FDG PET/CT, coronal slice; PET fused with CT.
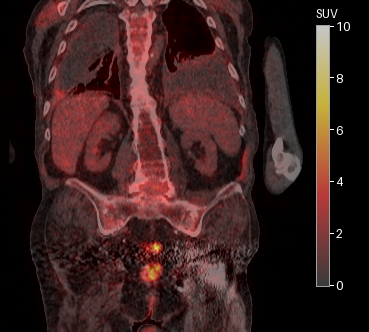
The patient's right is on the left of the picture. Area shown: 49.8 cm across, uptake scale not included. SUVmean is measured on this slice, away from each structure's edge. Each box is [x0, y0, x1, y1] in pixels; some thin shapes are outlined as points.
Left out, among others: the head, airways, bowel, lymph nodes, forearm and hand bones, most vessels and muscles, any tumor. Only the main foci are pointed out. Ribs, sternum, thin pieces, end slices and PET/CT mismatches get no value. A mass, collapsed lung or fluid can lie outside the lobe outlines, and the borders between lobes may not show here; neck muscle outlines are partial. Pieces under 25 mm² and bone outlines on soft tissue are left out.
The plane lies in the back part of the trunk.
| Structure | Location | Uptake |
|---|---|---|
| left kidney | [180, 131, 217, 175] | SUVmean 1.4 |
| right kidney | [84, 113, 118, 170] | SUVmean 1.9 |
| liver | [51, 92, 108, 173] | SUVmean 2.0 |
| left lower lobe | [162, 0, 214, 70] | SUVmean 0.5 |
| right lower lobe | outline 109,58 110,61 106,68 106,78 102,81 103,87 97,87 99,83 98,80 95,81 92,87 87,85 96,80 99,69 107,63 and [110, 66, 118, 95] and [77, 84, 83, 91] and [105, 84, 108, 89] | - |
| spleen | [169, 94, 240, 155] | SUVmean 1.6 |
| aorta | [147, 36, 163, 70] | - |
| left gluteus maximus | [188, 296, 207, 323] | - |
| right gluteus maximus | [79, 285, 117, 327] and [51, 231, 75, 265] | SUVmean 0.7 |
| left gluteus medius | [206, 193, 246, 247] | SUVmean 0.8 |
| right gluteus medius | [51, 188, 95, 232] | SUVmean 0.8 |
| left psoas | [166, 131, 184, 188] | SUVmean 1.0 |
| left iliopsoas | [188, 191, 212, 202] | SUVmean 1.0 |
| right psoas | [112, 137, 132, 185] | SUVmean 1.2 |
| left ilium | [180, 204, 209, 235] and [211, 182, 241, 203] | SUVmean 1.9 |
| left hip bone | [185, 249, 198, 262] | - |
| left ischium | [178, 285, 184, 292] | - |
| right ilium | outline 68,178 76,178 101,195 106,195 106,207 116,219 117,230 111,233 100,232 94,204 79,188 65,183 | SUVmean 1.8 |
| right hip bone | [118, 264, 121, 267] | - |
| sacrum | [107, 195, 191, 228] | SUVmean 1.9 |
| left femur | [218, 263, 224, 280] | - |
| left humerus | [272, 137, 286, 166] | SUVmean 0.6 |
| right scapula | [58, 0, 69, 14] | - |
| vertebrae (parts of 12 levels) | [119, 0, 137, 5] and [141, 0, 153, 5] and [145, 9, 147, 14] and [126, 15, 151, 33] and [127, 32, 150, 46] and [127, 45, 149, 57] and [127, 58, 146, 74] and [129, 73, 145, 89] and [130, 86, 154, 108] and [131, 103, 159, 127] and [131, 128, 163, 147] and [133, 146, 166, 164] and [133, 165, 170, 185] and [129, 182, 172, 198] | SUVmean 2.2 |
| right ribs | outline 86,0 115,1 114,3 95,3 94,5 80,8 77,12 77,9 79,9 and [65, 21, 76, 33] and [57, 41, 64, 55] and [49, 66, 55, 82] and [44, 101, 48, 115] and [45, 129, 48, 140] | - |
| left ribs | [159, 0, 167, 3] and [193, 0, 205, 8] and [206, 17, 215, 27] and [216, 38, 222, 48] and [228, 64, 237, 80] and [239, 96, 244, 108] and [239, 126, 244, 134] | - |
Further areas of uptake in the abdomen or pelvis: [146, 264, 159, 280] and [148, 244, 159, 250]; highest among them: peak SUV 7.5 in this picture.